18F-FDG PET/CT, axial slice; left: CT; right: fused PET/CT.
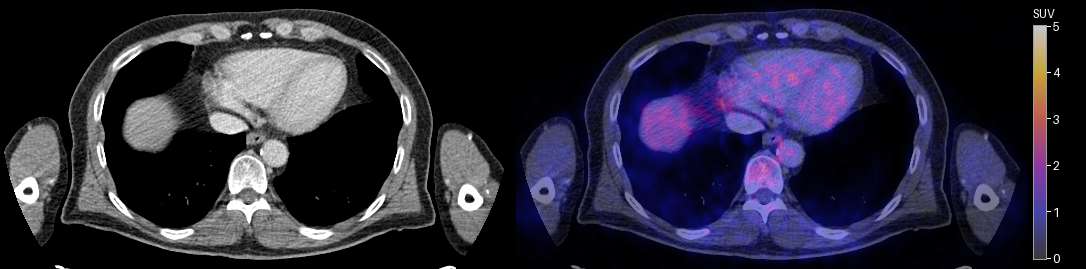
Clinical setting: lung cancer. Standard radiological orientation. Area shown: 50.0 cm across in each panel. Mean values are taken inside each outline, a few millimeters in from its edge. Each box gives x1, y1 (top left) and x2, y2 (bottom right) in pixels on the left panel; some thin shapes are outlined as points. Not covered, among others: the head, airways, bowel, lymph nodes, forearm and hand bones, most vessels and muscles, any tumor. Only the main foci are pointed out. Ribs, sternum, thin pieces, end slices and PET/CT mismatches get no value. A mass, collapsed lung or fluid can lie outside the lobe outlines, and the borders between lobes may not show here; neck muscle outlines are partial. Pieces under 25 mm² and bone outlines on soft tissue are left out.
Lower chest and upper abdomen.
On this slice:
Liver: x1=121 y1=96 x2=177 y2=150; SUVmean 1.7
Left lower lobe: x1=274 y1=102 x2=402 y2=226; SUVmean 0.1
Right lower lobe: x1=103 y1=113 x2=245 y2=227; SUVmean 0.4
Right middle lobe: x1=103 y1=42 x2=188 y2=118; SUVmean 0.3
Left upper lobe: x1=357 y1=54 x2=400 y2=110; SUVmean 0.1
Myocardium: x1=271 y1=54 x2=348 y2=130; SUVmean 1.3
Right atrium: x1=204 y1=76 x2=247 y2=113; SUVmean 1.3
Left ventricle: x1=292 y1=62 x2=340 y2=110; SUVmean 1.4
Right ventricle: x1=226 y1=47 x2=319 y2=106; SUVmean 1.3
Aorta: x1=260 y1=139 x2=288 y2=166; SUVmean 1.3
Inferior vena cava: x1=209 y1=111 x2=247 y2=133; SUVmean 0.9
Left deep back muscles: x1=254 y1=211 x2=297 y2=244; SUVmean 0.7
Right deep back muscles: x1=200 y1=211 x2=243 y2=241; SUVmean 0.7
Left humerus: x1=458 y1=184 x2=482 y2=211; SUVmean 0.3
Right humerus: x1=15 y1=177 x2=38 y2=203; SUVmean 0.5
Vertebra: x1=229 y1=156 x2=267 y2=192 and outline 260,201 267,202 268,207 255,209 251,213 250,221 248,221 242,210 228,207 229,202 251,205; SUVmean 1.6
Right ribs: x1=114 y1=47 x2=140 y2=67 and x1=95 y1=91 x2=103 y2=118 and x1=97 y1=142 x2=105 y2=166 and x1=109 y1=191 x2=130 y2=215 and x1=160 y1=228 x2=191 y2=238
Left ribs: x1=365 y1=50 x2=388 y2=72 and x1=400 y1=94 x2=410 y2=123 and x1=394 y1=147 x2=404 y2=172 and x1=361 y1=194 x2=385 y2=220 and x1=301 y1=228 x2=333 y2=238